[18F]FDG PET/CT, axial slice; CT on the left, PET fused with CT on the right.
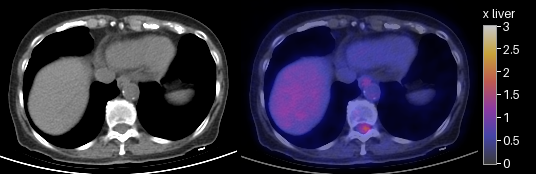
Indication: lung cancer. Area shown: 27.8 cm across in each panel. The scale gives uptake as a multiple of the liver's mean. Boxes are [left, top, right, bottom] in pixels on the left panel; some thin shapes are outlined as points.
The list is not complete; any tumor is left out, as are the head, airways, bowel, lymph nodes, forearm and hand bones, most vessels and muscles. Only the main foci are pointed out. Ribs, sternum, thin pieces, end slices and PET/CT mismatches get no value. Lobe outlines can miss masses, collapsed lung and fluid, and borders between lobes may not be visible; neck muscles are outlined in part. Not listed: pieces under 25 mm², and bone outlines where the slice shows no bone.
Level of the lung bases and upper abdomen.
| Structure | Location | Uptake |
|---|---|---|
| liver | [29, 61, 86, 133] | mean uptake on this slice 1.0 times the whole liver's mean |
| left lower lobe | [136, 35, 215, 139] | mean uptake 0.2 times the liver's |
| right lower lobe | outline 113,81 118,93 107,100 103,107 100,129 86,143 77,147 57,146 40,135 31,124 43,134 65,134 83,119 94,82 109,85 and outline 35,57 54,58 34,72 24,101 25,71 30,59 | mean uptake 0.2 times the liver's |
| right middle lobe | [31, 26, 92, 57] | mean uptake 0.2 times the liver's |
| spleen | [171, 91, 185, 99] | - |
| myocardium | [143, 37, 175, 75] | - |
| left ventricle | [154, 41, 170, 62] | - |
| right ventricle | [107, 35, 157, 67] | mean uptake 0.6 times the liver's |
| aorta | [122, 82, 139, 99] | mean uptake 0.7 times the liver's |
| inferior vena cava | [96, 68, 115, 83] | mean uptake 0.6 times the liver's |
| left deep back muscles | [126, 139, 161, 154] | mean uptake 0.4 times the liver's |
| right deep back muscles | [86, 142, 118, 156] | mean uptake 0.4 times the liver's |
| vertebrae (parts of two levels) | [102, 101, 140, 143] and [120, 144, 123, 154] | - |
| right ribs | [31, 36, 41, 47] and [22, 60, 27, 71] and [19, 92, 23, 107] and [33, 132, 52, 148] and [78, 142, 93, 149] | - |
| left ribs | [196, 31, 206, 39] and [212, 52, 218, 63] and [216, 83, 219, 96] and [193, 118, 207, 136] and [151, 137, 168, 143] | - |